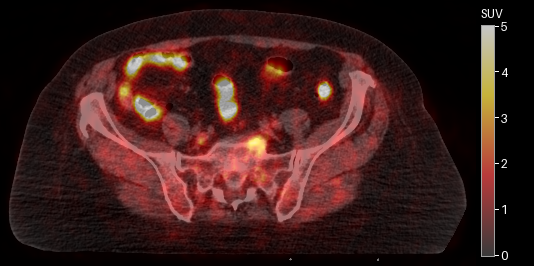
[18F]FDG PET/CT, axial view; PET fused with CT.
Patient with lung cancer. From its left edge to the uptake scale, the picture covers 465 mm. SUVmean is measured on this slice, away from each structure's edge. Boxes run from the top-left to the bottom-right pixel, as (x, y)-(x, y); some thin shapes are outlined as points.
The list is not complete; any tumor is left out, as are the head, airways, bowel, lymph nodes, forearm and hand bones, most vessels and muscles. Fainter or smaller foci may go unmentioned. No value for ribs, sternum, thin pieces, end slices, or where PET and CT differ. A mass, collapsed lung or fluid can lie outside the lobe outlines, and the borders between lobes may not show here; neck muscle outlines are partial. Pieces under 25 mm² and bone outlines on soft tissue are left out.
Pelvic level.
Left iliac artery: (272, 119)-(281, 128). The right iliac artery is at (191, 126)-(199, 134). Left iliac vein at (260, 124)-(274, 135). Right iliac vein: (195, 132)-(207, 143). Left deep back muscles, (242, 203)-(270, 223), SUVmean 0.6. Right deep back muscles (197, 201)-(230, 223): SUVmean 1.0. Left gluteus maximus (298, 173)-(359, 219): SUVmean 1.1. The right gluteus maximus is at (114, 183)-(167, 219), SUVmean 0.9. The left gluteus medius is at outline (375, 99) (384, 106) (385, 120) (381, 138) (370, 157) (318, 185) (308, 186) (309, 176) (319, 159) (328, 150) (362, 131), SUVmean 1.0. Right gluteus medius (88, 133)-(161, 191): SUVmean 1.2. Left iliopsoas, outline (346, 89) (351, 92) (347, 118) (341, 128) (321, 142) (300, 145) (297, 138) (278, 123) (278, 118) (286, 110) (302, 110) (308, 116) (308, 126) (302, 135) (305, 138) (339, 112), SUVmean 0.7. The right iliopsoas is at (118, 113)-(190, 151), SUVmean 1.0. Left ilium outline (354, 70) (367, 73) (373, 81) (373, 86) (369, 85) (365, 90) (358, 123) (314, 159) (299, 206) (290, 217) (280, 222) (275, 206) (291, 177) (295, 155) (298, 150) (325, 143) (342, 128) (352, 105) (349, 73): SUVmean 1.1. Right ilium outline (92, 90) (102, 92) (105, 109) (114, 126) (131, 143) (148, 152) (174, 153) (174, 172) (185, 184) (185, 192) (193, 204) (190, 222) (178, 219) (169, 208) (162, 181) (147, 158) (115, 142) (90, 123) (85, 126) (85, 134) (81, 131) (81, 99): SUVmean 1.2. Sacrum (175, 138)-(294, 209): SUVmean 1.5.
There is also increased uptake at (135, 98)-(157, 117), (127, 57)-(141, 73), (319, 84)-(329, 96), (172, 58)-(184, 67) and (151, 56)-(165, 61) (highest among them: peak above SUV 5, the top of the scale), outside the named organs. Uptake is also increased at (218, 80)-(236, 117) (peak above SUV 5, the top of the scale).